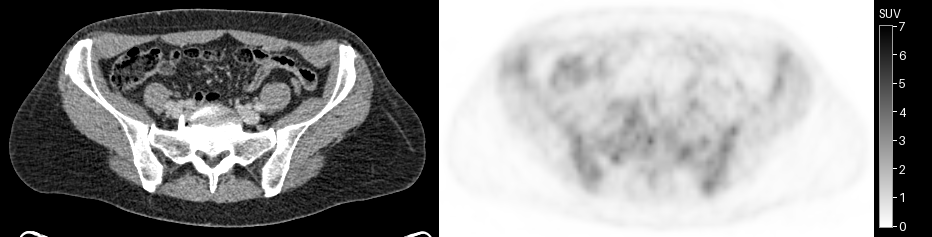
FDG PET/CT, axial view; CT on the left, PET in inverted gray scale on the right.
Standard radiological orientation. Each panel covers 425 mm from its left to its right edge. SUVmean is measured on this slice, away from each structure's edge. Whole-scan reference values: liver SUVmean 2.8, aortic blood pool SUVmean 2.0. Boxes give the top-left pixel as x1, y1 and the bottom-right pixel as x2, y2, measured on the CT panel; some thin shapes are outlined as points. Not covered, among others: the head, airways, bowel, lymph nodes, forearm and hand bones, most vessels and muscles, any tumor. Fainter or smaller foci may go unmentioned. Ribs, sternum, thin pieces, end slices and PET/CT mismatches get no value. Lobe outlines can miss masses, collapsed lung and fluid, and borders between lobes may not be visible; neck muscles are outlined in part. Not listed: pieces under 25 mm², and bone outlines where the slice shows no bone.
Pelvis.
Left iliac artery at x1=255 y1=103 x2=263 y2=110. The right iliac artery is at x1=167 y1=101 x2=172 y2=108. The left iliac vein is at x1=236 y1=105 x2=260 y2=124, SUVmean 1.7, below the liver. Right iliac vein: x1=167 y1=103 x2=182 y2=117. The left deep back muscles are at x1=218 y1=172 x2=257 y2=201, SUVmean 0.8. Right deep back muscles x1=164 y1=171 x2=206 y2=199: SUVmean 0.8. Left gluteus maximus, x1=289 y1=157 x2=325 y2=185, SUVmean 0.8. The right gluteus maximus is at x1=106 y1=155 x2=134 y2=179, SUVmean 0.9. The left gluteus medius is at outline 361,72 369,81 368,108 363,119 336,142 303,164 296,165 293,157 304,135 347,99, SUVmean 1.0. Right gluteus medius x1=61 y1=81 x2=131 y2=159: SUVmean 1.0. The left iliacus is at outline 333,63 337,65 337,80 328,102 302,119 283,122 283,117 296,106 323,91, SUVmean 1.1. Left psoas, x1=258 y1=83 x2=289 y2=110, SUVmean 1.1. The right iliacus is at outline 96,74 100,74 113,92 143,106 148,117 138,119 115,107 99,90, SUVmean 1.3. Right psoas x1=144 y1=85 x2=169 y2=110: SUVmean 1.1. Left ilium, outline 340,45 349,46 354,52 354,82 336,105 300,134 289,157 280,190 266,196 261,184 263,168 275,151 276,131 309,120 329,102 337,87, SUVmean 2.4. Right ilium outline 84,38 92,40 89,60 95,87 121,114 146,125 149,150 162,166 160,182 152,191 143,187 123,125 66,73 70,52: SUVmean 2.3. Sacrum x1=149 y1=121 x2=275 y2=191: SUVmean 2.4. Vertebra at x1=198 y1=108 x2=212 y2=113.